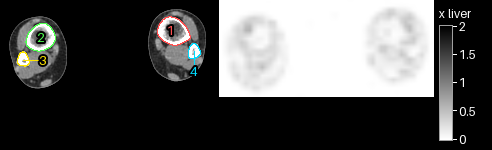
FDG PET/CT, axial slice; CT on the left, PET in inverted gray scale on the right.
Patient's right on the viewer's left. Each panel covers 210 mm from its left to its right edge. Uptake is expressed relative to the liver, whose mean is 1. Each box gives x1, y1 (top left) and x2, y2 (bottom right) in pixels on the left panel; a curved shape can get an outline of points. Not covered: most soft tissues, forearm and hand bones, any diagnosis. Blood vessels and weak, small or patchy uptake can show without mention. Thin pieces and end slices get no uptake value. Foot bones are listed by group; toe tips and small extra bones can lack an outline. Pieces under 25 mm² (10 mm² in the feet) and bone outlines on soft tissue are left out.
The slice passes through the lower legs.
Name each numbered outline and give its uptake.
1: left tibia, mean uptake 0.1 times the liver's
2: right tibia, mean uptake 0.1 times the liver's
3: right fibula
4: left fibula